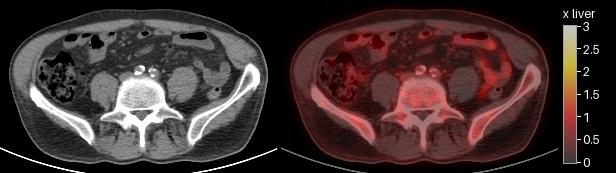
18F-FDG PET/CT, transverse slice; CT on the left, PET fused with CT on the right.
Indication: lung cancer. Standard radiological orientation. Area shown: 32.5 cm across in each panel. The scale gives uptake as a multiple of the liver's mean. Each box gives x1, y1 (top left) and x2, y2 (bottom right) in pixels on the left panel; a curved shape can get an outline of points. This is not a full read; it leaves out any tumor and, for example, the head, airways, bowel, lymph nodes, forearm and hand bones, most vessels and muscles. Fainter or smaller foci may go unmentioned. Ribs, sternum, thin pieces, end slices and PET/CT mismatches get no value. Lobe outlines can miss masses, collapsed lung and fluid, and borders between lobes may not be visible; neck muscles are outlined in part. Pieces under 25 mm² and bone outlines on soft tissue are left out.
Pelvis.
Structures:
Left common iliac artery: x1=148 y1=68 x2=159 y2=77
Right common iliac artery: x1=134 y1=65 x2=143 y2=74
Right common iliac vein: x1=120 y1=72 x2=129 y2=80
Left paraspinal muscles: x1=148 y1=129 x2=185 y2=157; about 0.3 x liver
Right paraspinal muscles: x1=97 y1=128 x2=138 y2=157; about 0.3 x liver
Left gluteus medius: outline 245,94 248,94 247,101 232,120 210,132 206,131 207,126 218,115; about 0.3 x liver
Right gluteus medius: x1=48 y1=114 x2=72 y2=129
Left psoas muscle: x1=167 y1=68 x2=195 y2=100; about 0.2 x liver
Left iliacus muscle: x1=199 y1=100 x2=221 y2=110
Right psoas muscle: x1=91 y1=74 x2=117 y2=105; about 0.3 x liver
Left iliac bone: outline 248,64 257,70 258,83 213,117 203,128 200,137 190,144 188,132 192,120 226,102 237,90; about 0.7 x liver
Right iliac bone: outline 32,87 52,106 84,120 92,131 92,142 89,143 66,121 38,106 30,95; about 0.8 x liver
Vertebra: outline 131,79 146,79 158,85 166,105 181,116 180,119 170,116 159,122 150,121 144,127 143,146 140,145 140,132 136,124 130,121 124,127 116,121 101,119 103,115 114,110 123,84; about 0.8 x liver